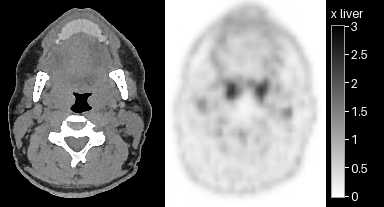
[18F]FDG PET/CT, axial view; CT on the left, PET in inverted gray scale on the right.
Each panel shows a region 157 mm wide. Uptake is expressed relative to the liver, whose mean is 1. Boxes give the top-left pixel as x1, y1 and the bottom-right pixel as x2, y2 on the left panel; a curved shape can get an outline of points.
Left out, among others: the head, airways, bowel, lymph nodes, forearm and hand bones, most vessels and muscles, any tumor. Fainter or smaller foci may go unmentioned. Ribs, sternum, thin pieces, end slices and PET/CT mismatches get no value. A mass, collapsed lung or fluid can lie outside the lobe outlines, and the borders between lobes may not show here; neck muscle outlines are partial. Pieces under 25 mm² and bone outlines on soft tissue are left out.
Level of the middle cervical spine.
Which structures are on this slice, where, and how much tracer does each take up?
Cervical vertebra: x1=50 y1=121 x2=105 y2=169; mean uptake 0.6 times the liver's
Focal uptake at the level of the middle of the neck, left of the midline, in front of the spine, at x1=85 y1=79 x2=103 y2=101: peak uptake 2.4 times the liver's mean. A focus of increased uptake lies at the level of the middle of the neck, near the midline, in front of the spine, at x1=60 y1=81 x2=75 y2=99; peak uptake 2.3 times the liver's mean.